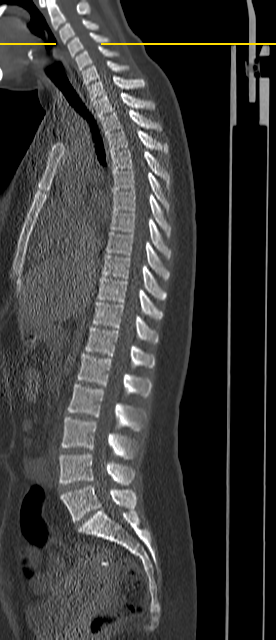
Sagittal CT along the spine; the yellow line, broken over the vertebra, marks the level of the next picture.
The slice is at C4.
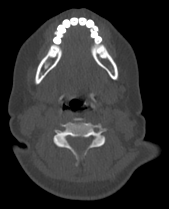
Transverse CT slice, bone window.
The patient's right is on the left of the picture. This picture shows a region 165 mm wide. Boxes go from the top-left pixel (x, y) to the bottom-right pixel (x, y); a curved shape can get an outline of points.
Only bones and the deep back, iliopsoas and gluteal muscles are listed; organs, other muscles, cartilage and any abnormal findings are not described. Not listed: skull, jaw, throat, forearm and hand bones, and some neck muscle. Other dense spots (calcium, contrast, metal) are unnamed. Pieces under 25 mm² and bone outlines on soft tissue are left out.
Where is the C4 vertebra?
Outline (69, 122) (75, 125) (99, 123) (101, 128) (105, 128) (100, 133) (102, 144) (89, 147) (83, 156) (95, 137) (65, 136) (66, 142) (79, 156) (77, 165) (75, 154) (54, 141) (55, 130) (65, 130) (61, 125).
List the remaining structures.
Left deep back muscles (part): (87, 156) to (99, 169)